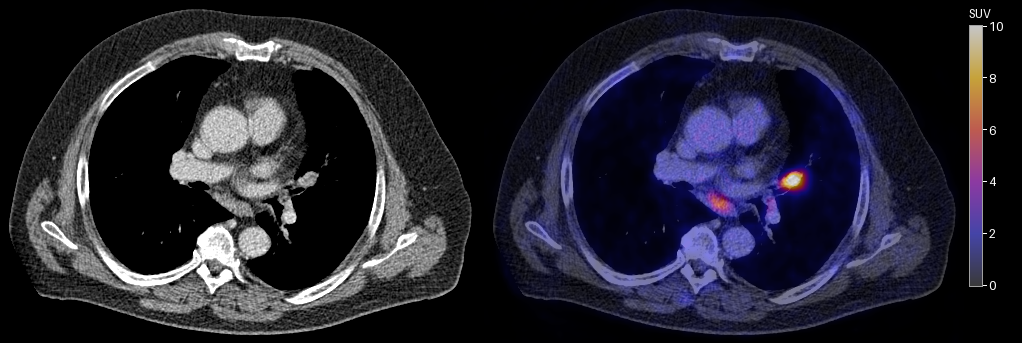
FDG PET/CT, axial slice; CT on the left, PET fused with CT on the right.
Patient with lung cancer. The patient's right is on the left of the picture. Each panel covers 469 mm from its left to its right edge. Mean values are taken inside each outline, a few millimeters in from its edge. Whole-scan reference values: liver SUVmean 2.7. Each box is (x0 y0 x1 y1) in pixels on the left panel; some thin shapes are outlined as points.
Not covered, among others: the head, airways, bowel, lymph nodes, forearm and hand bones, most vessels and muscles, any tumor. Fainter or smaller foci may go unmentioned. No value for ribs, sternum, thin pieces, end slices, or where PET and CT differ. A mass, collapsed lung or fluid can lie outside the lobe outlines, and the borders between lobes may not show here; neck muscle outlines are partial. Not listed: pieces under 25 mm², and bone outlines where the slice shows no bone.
Chest.
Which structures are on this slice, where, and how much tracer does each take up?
Anatomy and uptake:
Left lower lobe: (249 210 362 289); SUVmean 0.6, well below the liver
Right lower lobe: (96 188 231 273); SUVmean 0.5, well below the liver
Left upper lobe: (293 70 375 229); SUVmean 0.7, well below the liver
Right upper lobe: (89 56 226 221); SUVmean 0.4, well below the liver
Aorta: (201 107 248 152) and (238 227 271 256); SUVmean 2.0, below the liver
Main pulmonary artery: (250 99 285 144); SUVmean 2.1, below the liver
Pulmonary artery: (175 160 229 183) and (284 211 295 223); SUVmean 1.8, below the liver
Left deep back muscles: (219 284 263 312); SUVmean 0.8
Right deep back muscles: (162 279 206 304); SUVmean 1.1
Left scapula: outline 411,233 416,235 412,242 374,265 363,266 369,261 386,257 396,247 401,236
Right scapula: (42 222 76 248)
Sternum: (236 41 272 61)
Vertebrae (parts of two levels): (198 228 234 266) and (198 265 208 273) and (221 270 231 275) and (196 271 232 292); SUVmean 1.6
Right ribs: outline 146,65 143,68 145,73 121,90 111,103 102,109 102,100 119,80 and (78 159 88 207) and outline 195,251 200,258 196,267 165,283 155,284 124,280 104,258 105,254 127,273 154,276 187,265
Left ribs: (369 171 383 236) and (232 260 240 277) and outline 347,270 348,273 340,283 317,298 305,303 286,300 316,285 325,284
There is a focus of increased uptake in the left lung field, in or next to the left upper lobe (peak above SUV 10, the top of the scale), at (294 169 323 191). A focus of increased uptake lies in the chest, left of the midline, at (225 193 245 211); peak SUV 6.4 in this picture.